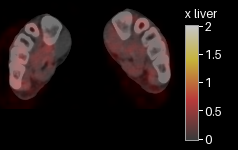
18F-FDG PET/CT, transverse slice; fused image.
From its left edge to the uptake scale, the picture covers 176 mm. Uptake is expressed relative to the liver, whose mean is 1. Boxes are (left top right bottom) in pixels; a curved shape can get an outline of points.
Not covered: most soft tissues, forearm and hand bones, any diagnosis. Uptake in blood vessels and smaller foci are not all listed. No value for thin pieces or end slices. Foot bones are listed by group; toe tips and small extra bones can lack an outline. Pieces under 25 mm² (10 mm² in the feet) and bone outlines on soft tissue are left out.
Ankle or foot level.
[{"structure": "left metatarsals", "location": "outline 121,12 128,12 134,20 144,18 157,31 168,61 166,81 160,81 140,34 132,30 125,39 118,35 112,19", "uptake": "about 0.1 x liver"}, {"structure": "right metatarsals", "location": "outline 46,16 60,23 58,36 50,45 44,41 41,32 32,40 20,85 15,88 10,82 10,60 16,39 28,24 39,25", "uptake": "about 0.1 x liver"}]